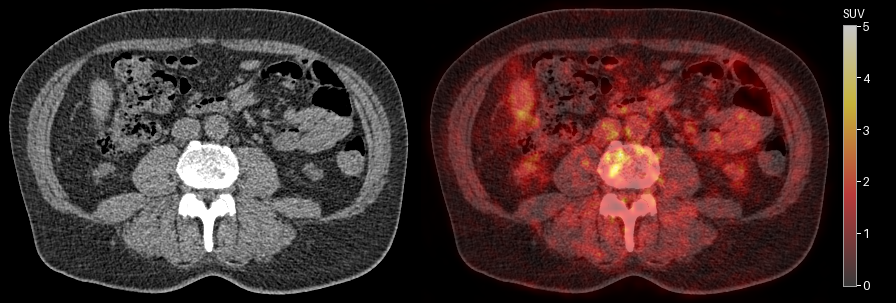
18F-FDG PET/CT, axial slice; CT on the left, PET fused with CT on the right.
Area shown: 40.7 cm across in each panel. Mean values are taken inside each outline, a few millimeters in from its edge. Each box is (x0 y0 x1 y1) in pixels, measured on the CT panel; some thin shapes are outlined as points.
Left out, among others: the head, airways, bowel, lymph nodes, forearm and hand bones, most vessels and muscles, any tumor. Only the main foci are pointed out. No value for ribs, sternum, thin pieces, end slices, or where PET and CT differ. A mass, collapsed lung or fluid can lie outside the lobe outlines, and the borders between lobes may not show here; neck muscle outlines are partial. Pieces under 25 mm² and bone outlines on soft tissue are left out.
Abdominal level.
[{"structure": "left kidney", "location": "(303 164 320 178)"}, {"structure": "right kidney", "location": "(94 163 114 177)"}, {"structure": "liver", "location": "(91 78 113 120)", "uptake": "SUVmean 1.9"}, {"structure": "aorta", "location": "(204 115 228 137)", "uptake": "SUVmean 1.7"}, {"structure": "inferior vena cava", "location": "(172 118 199 138)", "uptake": "SUVmean 2.1"}, {"structure": "left deep back muscles", "location": "(217 207 288 263)", "uptake": "SUVmean 1.1"}, {"structure": "right deep back muscles", "location": "(126 209 200 263)", "uptake": "SUVmean 1.2"}, {"structure": "left psoas", "location": "(238 147 277 195)", "uptake": "SUVmean 1.1"}, {"structure": "right psoas", "location": "(132 146 176 192)", "uptake": "SUVmean 1.2"}, {"structure": "vertebrae (parts of two levels)", "location": "(177 141 237 188) and (178 195 193 214) and (221 195 234 215) and outline 192,198 202,203 206,210 220,199 227,207 227,212 218,214 211,224 213,245 210,251 204,246 203,220 199,215 192,217 188,214", "uptake": "SUVmean 2.1"}]